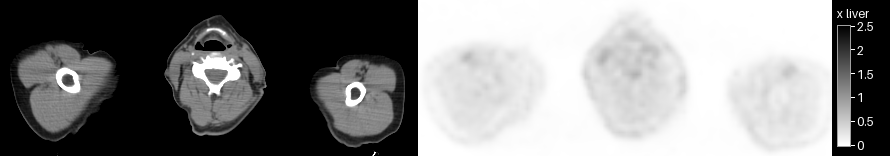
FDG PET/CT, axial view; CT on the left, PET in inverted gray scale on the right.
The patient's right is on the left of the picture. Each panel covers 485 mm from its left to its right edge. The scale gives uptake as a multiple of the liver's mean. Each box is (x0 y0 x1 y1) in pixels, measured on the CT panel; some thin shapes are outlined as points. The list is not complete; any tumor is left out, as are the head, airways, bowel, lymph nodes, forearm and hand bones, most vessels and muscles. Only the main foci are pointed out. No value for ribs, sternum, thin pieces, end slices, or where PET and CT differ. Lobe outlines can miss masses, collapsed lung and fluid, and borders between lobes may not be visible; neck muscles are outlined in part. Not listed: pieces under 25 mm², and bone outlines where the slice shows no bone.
Level of the middle cervical spine.
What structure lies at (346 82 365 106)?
Left humerus, mean uptake 0.2 times the liver's.
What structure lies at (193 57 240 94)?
Cervical vertebra.
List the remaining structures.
Right humerus: (56 68 79 92); mean uptake 0.3 times the liver's